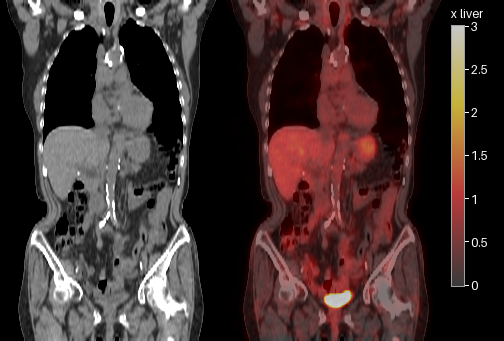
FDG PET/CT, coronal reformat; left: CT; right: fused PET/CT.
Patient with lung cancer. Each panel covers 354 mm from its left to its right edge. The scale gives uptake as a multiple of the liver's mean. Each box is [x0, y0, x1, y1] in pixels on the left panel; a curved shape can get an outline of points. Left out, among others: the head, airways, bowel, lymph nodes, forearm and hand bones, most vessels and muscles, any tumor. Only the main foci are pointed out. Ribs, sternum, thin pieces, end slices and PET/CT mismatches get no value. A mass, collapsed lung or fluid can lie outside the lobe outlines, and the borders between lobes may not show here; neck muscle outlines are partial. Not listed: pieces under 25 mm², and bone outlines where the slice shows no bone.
The plane lies in the middle of the trunk.
The urinary bladder is at [96, 294, 128, 306], peak above 3 times the liver's mean, the top of the scale. Liver [44, 125, 109, 199]: mean uptake on this slice 1.0 times the whole liver's mean. The left lower lobe is at [149, 97, 182, 140], mean uptake 0.1 times the liver's. Right lower lobe [43, 109, 92, 137]: mean uptake 0.1 times the liver's. Right middle lobe, [44, 88, 92, 115], mean uptake 0.2 times the liver's. The left upper lobe is at [119, 19, 177, 102], mean uptake 0.1 times the liver's. Right upper lobe, [46, 25, 100, 96], mean uptake 0.2 times the liver's. Pancreas at [130, 163, 141, 171] and [91, 178, 96, 187]. The stomach is at [127, 135, 149, 162], mean uptake 1.1 times the liver's. Left thyroid lobe: [113, 0, 119, 24]. Right thyroid lobe at [98, 3, 104, 21]. Myocardium: outline 133,94 142,94 143,97 148,97 153,106 150,124 144,130 133,130 132,127 127,127 121,121 120,113 132,125 143,125 147,121 149,115 148,103 144,102 143,99 139,99 138,96 133,96. Left atrium at [108, 91, 130, 112]. Right atrium, [91, 94, 114, 124], mean uptake 0.6 times the liver's. The left ventricle is at [122, 97, 148, 124], mean uptake 0.7 times the liver's. Aorta [106, 150, 121, 209] and [107, 50, 121, 68]: mean uptake 0.7 times the liver's. The left common iliac artery is at [110, 216, 118, 227]. The left iliac artery is at [140, 260, 142, 268]. The right common iliac artery is at [97, 213, 108, 231]. Right external iliac artery: [75, 266, 78, 271]. The left external iliac vein is at [140, 269, 142, 274]. The right external iliac or femoral vein is at [76, 272, 79, 277]. Inferior vena cava [96, 156, 105, 209] and [95, 122, 108, 143]: mean uptake 0.6 times the liver's. Pulmonary artery, [111, 66, 128, 83], mean uptake 0.7 times the liver's. Left gluteus medius, [179, 244, 191, 293], mean uptake 0.2 times the liver's. Right gluteus medius [29, 250, 39, 299]: mean uptake 0.3 times the liver's. The left gluteus minimus is at [168, 253, 180, 296], mean uptake 0.3 times the liver's. Right gluteus minimus [39, 250, 49, 290]: mean uptake 0.3 times the liver's. Left iliopsoas, outline 140,244 142,244 142,249 146,257 150,257 151,253 161,253 162,250 165,250 162,256 159,257 157,262 148,271 144,271 143,253 141,252 and [158, 313, 164, 327], mean uptake 0.2 times the liver's. The right iliopsoas is at [59, 260, 74, 277] and [54, 303, 65, 318], mean uptake 0.4 times the liver's. Left ilium and acetabulum, outline 180,225 186,228 189,240 187,243 180,243 173,250 170,262 164,272 166,278 165,287 151,287 150,290 145,291 144,302 139,302 138,291 143,278 146,277 155,263 164,256, mean uptake 0.4 times the liver's. The left inferior pubic (ischiopubic) ramus is at [119, 313, 127, 327]. Right ilium and acetabulum, outline 36,228 38,232 41,232 47,246 54,253 67,277 71,278 71,281 76,282 81,288 81,299 72,299 67,290 64,290 63,287 56,287 54,272 46,259 45,253 38,246 34,246 31,243 31,238, mean uptake 0.4 times the liver's. Right pubic bone: [94, 310, 100, 324]. Left clavicle at [137, 9, 144, 15]. The right clavicle is at [75, 13, 82, 18]. The left femur is at [147, 285, 187, 321] and [168, 332, 172, 340], mean uptake 0.1 times the liver's. Right femur at [53, 288, 68, 299]. Left humerus: [182, 0, 190, 12]. Right humerus at [29, 0, 40, 15]. Right ribs: [75, 25, 82, 30] and [63, 34, 67, 40] and [55, 50, 58, 55] and [48, 63, 51, 68] and [44, 75, 47, 80] and [42, 88, 45, 96] and [40, 103, 44, 112] and [40, 119, 43, 127] and [40, 144, 41, 152] and [42, 166, 45, 174]. Left ribs: [137, 22, 142, 27] and [155, 31, 159, 37] and [163, 44, 167, 49] and [170, 56, 173, 62] and [175, 69, 178, 74] and [177, 81, 180, 90] and [180, 97, 183, 105] and [181, 116, 184, 124] and [183, 135, 186, 143] and [181, 156, 183, 165].